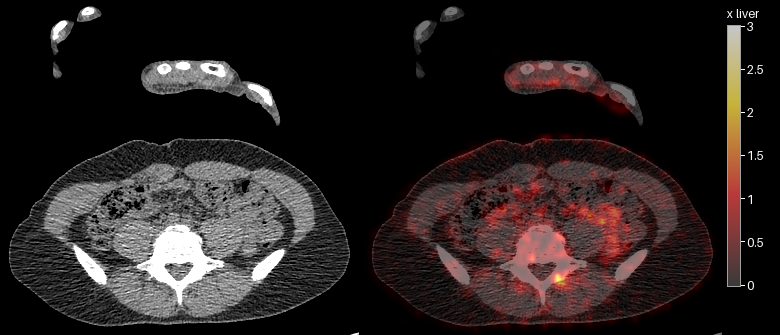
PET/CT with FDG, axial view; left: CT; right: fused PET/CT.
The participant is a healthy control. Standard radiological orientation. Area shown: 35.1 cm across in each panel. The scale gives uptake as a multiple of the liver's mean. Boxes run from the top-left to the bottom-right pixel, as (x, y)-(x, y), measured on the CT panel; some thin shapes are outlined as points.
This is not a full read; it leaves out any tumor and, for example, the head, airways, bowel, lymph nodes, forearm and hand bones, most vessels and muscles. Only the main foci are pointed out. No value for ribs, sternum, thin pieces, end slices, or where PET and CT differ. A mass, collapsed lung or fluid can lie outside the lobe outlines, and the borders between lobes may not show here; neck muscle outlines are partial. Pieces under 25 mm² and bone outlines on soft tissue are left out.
Level of the iliac crests.
Outlined structures:
Left iliac artery: (184, 215)-(192, 224)
Right iliac artery: (170, 213)-(178, 220)
Left deep back muscles: (187, 273)-(247, 314); mean uptake 0.3 times the liver's
Right deep back muscles: (113, 275)-(175, 314); mean uptake 0.2 times the liver's
Left psoas: (200, 219)-(239, 254); mean uptake 0.2 times the liver's
Right psoas: (113, 221)-(155, 258); mean uptake 0.3 times the liver's
Left ilium: (251, 248)-(284, 281); mean uptake 0.4 times the liver's
Right ilium: outline (73, 244) (81, 248) (103, 270) (106, 283) (97, 283) (88, 274) (77, 258); mean uptake 0.4 times the liver's
Vertebra: outline (173, 225) (187, 227) (201, 239) (198, 242) (201, 252) (223, 265) (207, 269) (201, 277) (185, 284) (181, 301) (177, 300) (176, 290) (170, 284) (157, 280) (149, 269) (137, 267) (151, 258) (157, 239); mean uptake 0.5 times the liver's